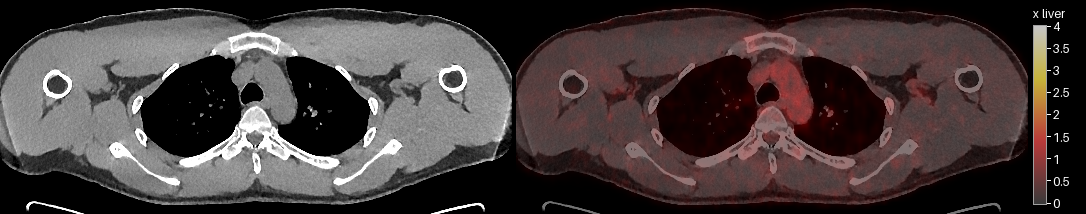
FDG PET/CT, axial slice; left: CT; right: fused PET/CT.
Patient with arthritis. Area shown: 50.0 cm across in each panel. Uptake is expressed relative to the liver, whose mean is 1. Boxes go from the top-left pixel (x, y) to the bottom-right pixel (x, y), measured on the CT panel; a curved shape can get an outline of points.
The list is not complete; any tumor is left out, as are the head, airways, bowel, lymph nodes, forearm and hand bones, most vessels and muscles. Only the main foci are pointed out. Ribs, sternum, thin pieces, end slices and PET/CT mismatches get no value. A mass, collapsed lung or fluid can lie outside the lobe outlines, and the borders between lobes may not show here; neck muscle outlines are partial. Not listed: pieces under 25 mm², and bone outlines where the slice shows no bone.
Chest.
On this slice:
Left lower lobe: outline (279, 132) (287, 137) (312, 143) (332, 154) (316, 156) (307, 153) (285, 140)
Right lower lobe: (181, 141) to (220, 156)
Left upper lobe: (279, 57) to (369, 154); mean uptake 0.2 times the liver's
Right upper lobe: (141, 55) to (240, 156); mean uptake 0.2 times the liver's
Aorta: (255, 61) to (297, 123); mean uptake 0.9 times the liver's
Left deep back muscles: (261, 155) to (293, 181); mean uptake 0.3 times the liver's
Right deep back muscles: (218, 153) to (251, 183); mean uptake 0.3 times the liver's
Left humerus: (439, 64) to (467, 93); mean uptake 0.1 times the liver's
Right humerus: (43, 69) to (71, 97); mean uptake 0.2 times the liver's
Left scapula: outline (391, 140) (397, 140) (401, 144) (397, 153) (378, 157) (358, 176) (341, 185) (335, 182) (338, 178) (352, 177)
Right scapula: outline (112, 143) (122, 144) (150, 172) (159, 177) (175, 178) (178, 181) (177, 185) (170, 185) (158, 179) (129, 157) (118, 159) (113, 156) (110, 151)
Sternum: (228, 32) to (280, 53)
Vertebrae (parts of two levels): (239, 107) to (271, 126) and outline (261, 130) (266, 130) (269, 139) (286, 150) (289, 154) (286, 159) (261, 148) (255, 149) (264, 139) and (222, 132) to (252, 159) and (253, 157) to (260, 172); mean uptake 0.5 times the liver's
Right ribs: (163, 64) to (177, 78) and (132, 96) to (142, 112) and outline (236, 127) (240, 131) (238, 138) (221, 153) (193, 166) (181, 165) (181, 159) (200, 155) (226, 140) and (135, 129) to (145, 145)
Left ribs: (335, 65) to (350, 78) and (369, 98) to (377, 114) and (365, 127) to (374, 146) and outline (273, 127) (281, 138) (300, 150) (314, 156) (337, 159) (339, 163) (330, 168) (321, 168) (297, 157) (271, 137)